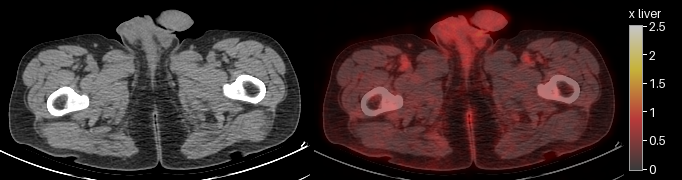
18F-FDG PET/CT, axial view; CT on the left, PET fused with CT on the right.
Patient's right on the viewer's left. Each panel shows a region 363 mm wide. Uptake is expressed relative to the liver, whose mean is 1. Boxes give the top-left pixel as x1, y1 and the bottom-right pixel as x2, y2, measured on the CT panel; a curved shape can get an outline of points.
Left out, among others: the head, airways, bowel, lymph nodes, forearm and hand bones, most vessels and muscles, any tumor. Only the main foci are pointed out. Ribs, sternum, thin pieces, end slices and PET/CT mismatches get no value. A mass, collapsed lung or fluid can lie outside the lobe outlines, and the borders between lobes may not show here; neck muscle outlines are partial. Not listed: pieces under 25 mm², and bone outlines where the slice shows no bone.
Level of the upper thighs, below the pelvic bones.
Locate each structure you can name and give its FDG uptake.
[{"structure": "left gluteus maximus", "location": "x1=184 y1=111 x2=269 y2=157", "uptake": "about 0.3 x liver"}, {"structure": "right gluteus maximus", "location": "x1=40 y1=124 x2=134 y2=155", "uptake": "about 0.3 x liver"}, {"structure": "left femur", "location": "x1=224 y1=75 x2=265 y2=103", "uptake": "about 0.4 x liver"}, {"structure": "right femur", "location": "x1=47 y1=86 x2=88 y2=115", "uptake": "about 0.4 x liver"}]